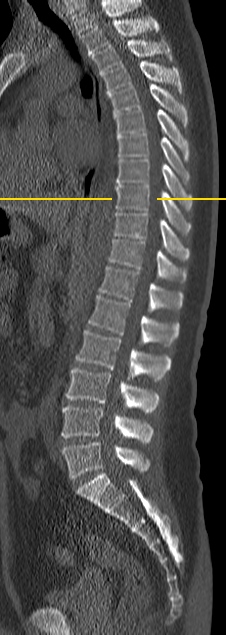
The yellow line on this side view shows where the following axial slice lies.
The line runs through the body of T9.
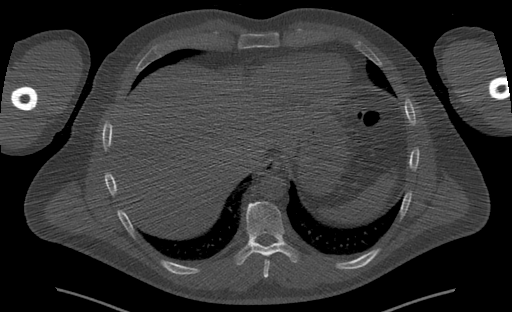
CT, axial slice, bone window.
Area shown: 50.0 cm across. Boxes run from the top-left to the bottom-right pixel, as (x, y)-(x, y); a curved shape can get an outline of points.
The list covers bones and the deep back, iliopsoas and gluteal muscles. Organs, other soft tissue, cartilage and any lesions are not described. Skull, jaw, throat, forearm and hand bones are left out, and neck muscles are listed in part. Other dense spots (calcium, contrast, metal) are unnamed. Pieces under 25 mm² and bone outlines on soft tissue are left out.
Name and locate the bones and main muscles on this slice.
Part of T8 at (263, 259)-(268, 277). The T9 vertebra is at (234, 202)-(299, 264). The left 5th rib is at (355, 42)-(380, 66). The left 6th rib is at (405, 99)-(414, 124). Left 7th rib at (409, 148)-(419, 170). The left 8th rib is at (400, 193)-(411, 220). The left 9th rib is at (337, 250)-(377, 267). Right 5th rib at (135, 56)-(150, 70). Right 6th rib: (103, 124)-(111, 150). The right 7th rib is at (104, 174)-(116, 195). Right 8th rib: (118, 210)-(134, 238). Right 9th rib: (161, 261)-(199, 273). Sternum: (238, 33)-(279, 48). The left humerus is at (488, 76)-(509, 99). Right humerus at (10, 86)-(38, 111). Left deep back muscles at (272, 256)-(327, 283). Right deep back muscles at (204, 256)-(262, 284).